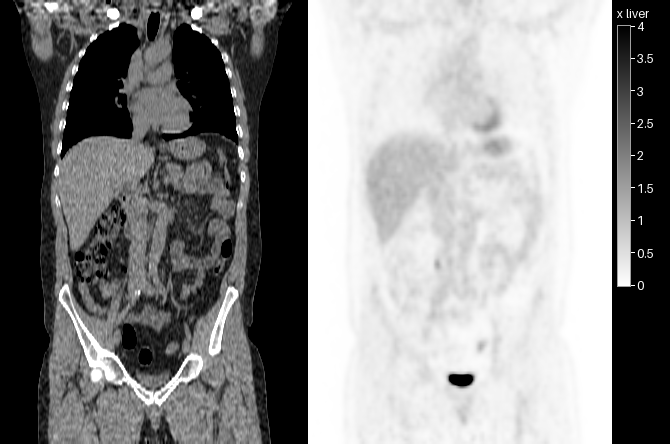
[18F]FDG PET/CT, coronal view; left: CT; right: PET, darker meaning more uptake.
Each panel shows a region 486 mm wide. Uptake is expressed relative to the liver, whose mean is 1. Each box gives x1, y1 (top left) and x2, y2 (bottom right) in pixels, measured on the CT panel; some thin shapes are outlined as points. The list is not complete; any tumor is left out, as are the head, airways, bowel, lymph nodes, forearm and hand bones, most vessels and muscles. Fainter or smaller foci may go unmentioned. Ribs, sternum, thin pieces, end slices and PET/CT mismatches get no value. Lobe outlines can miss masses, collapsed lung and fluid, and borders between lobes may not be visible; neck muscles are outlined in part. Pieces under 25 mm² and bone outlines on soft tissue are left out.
The plane lies in the middle of the trunk.
[{"structure": "urinary bladder", "location": "x1=137 y1=372 x2=168 y2=387", "uptake": "peak above 4 times the liver's mean, the top of the scale"}, {"structure": "liver", "location": "x1=58 y1=138 x2=154 y2=249", "uptake": "here 1.0 times the whole liver's mean"}, {"structure": "left lower lobe", "location": "x1=163 y1=122 x2=237 y2=140", "uptake": "mean uptake 0.2 times the liver's"}, {"structure": "right lower lobe", "location": "x1=61 y1=116 x2=132 y2=155", "uptake": "mean uptake 0.3 times the liver's"}, {"structure": "right middle lobe", "location": "x1=67 y1=88 x2=129 y2=121", "uptake": "mean uptake 0.3 times the liver's"}, {"structure": "left upper lobe", "location": "x1=173 y1=25 x2=234 y2=124", "uptake": "mean uptake 0.2 times the liver's"}, {"structure": "right upper lobe", "location": "x1=70 y1=25 x2=139 y2=99", "uptake": "mean uptake 0.2 times the liver's"}, {"structure": "pancreas", "location": "x1=127 y1=191 x2=146 y2=215 and x1=166 y1=163 x2=183 y2=183", "uptake": "mean uptake 0.7 times the liver's"}, {"structure": "stomach", "location": "x1=167 y1=138 x2=206 y2=158"}, {"structure": "right thyroid lobe", "location": "x1=144 y1=9 x2=147 y2=18"}, {"structure": "myocardium", "location": "x1=162 y1=100 x2=192 y2=133"}, {"structure": "left atrium", "location": "x1=139 y1=91 x2=175 y2=124", "uptake": "mean uptake 0.7 times the liver's"}, {"structure": "right atrium", "location": "x1=131 y1=106 x2=144 y2=127"}, {"structure": "left ventricle", "location": "x1=164 y1=103 x2=181 y2=127", "uptake": "mean uptake 0.8 times the liver's"}, {"structure": "aorta", "location": "x1=149 y1=213 x2=166 y2=265 and x1=145 y1=44 x2=170 y2=65", "uptake": "mean uptake 0.7 times the liver's"}, {"structure": "left iliac artery", "location": "x1=153 y1=275 x2=166 y2=296 and x1=185 y1=325 x2=190 y2=340"}, {"structure": "right iliac artery", "location": "outline 137,288 140,288 139,296 133,305 130,306 130,309 126,310 115,327 116,319 122,310 126,309 127,303 130,302 134,291 136,291"}, {"structure": "left iliac vein", "location": "x1=140 y1=281 x2=155 y2=296"}, {"structure": "left external iliac vein", "location": "x1=182 y1=341 x2=189 y2=352"}, {"structure": "right common iliac vein", "location": "x1=128 y1=278 x2=138 y2=296"}, {"structure": "right external iliac vein", "location": "x1=114 y1=331 x2=120 y2=343"}, {"structure": "inferior vena cava", "location": "x1=130 y1=213 x2=146 y2=271 and x1=127 y1=122 x2=148 y2=149", "uptake": "mean uptake 0.7 times the liver's"}, {"structure": "portal and splenic vein", "location": "x1=164 y1=178 x2=170 y2=183"}, {"structure": "pulmonary artery", "location": "x1=145 y1=66 x2=171 y2=83", "uptake": "mean uptake 0.7 times the liver's"}, {"structure": "left gluteus medius", "location": "x1=230 y1=310 x2=244 y2=352", "uptake": "mean uptake 0.2 times the liver's"}, {"structure": "right gluteus medius", "location": "x1=51 y1=316 x2=66 y2=365", "uptake": "mean uptake 0.3 times the liver's"}, {"structure": "left gluteus minimus", "location": "x1=223 y1=316 x2=235 y2=355", "uptake": "mean uptake 0.2 times the liver's"}, {"structure": "right gluteus minimus", "location": "x1=64 y1=313 x2=79 y2=362", "uptake": "mean uptake 0.3 times the liver's"}, {"structure": "left iliopsoas", "location": "outline 221,294 221,309 214,327 211,328 206,347 206,355 209,356 214,366 221,366 223,372 222,384 216,390 208,380 203,356 192,349 191,341 196,322 212,309", "uptake": "mean uptake 0.2 times the liver's"}, {"structure": "right iliopsoas", "location": "x1=75 y1=297 x2=118 y2=349 and x1=82 y1=385 x2=95 y2=399", "uptake": "mean uptake 0.3 times the liver's"}, {"structure": "left hip bone", "location": "outline 191,353 194,356 200,356 202,360 200,371 195,377 190,377 189,380 179,380 173,390 158,405 155,402 155,391 160,391 161,388 165,388 166,385 170,384 172,378 181,368 182,363", "uptake": "mean uptake 0.4 times the liver's"}, {"structure": "left ilium", "location": "outline 228,288 234,288 237,291 237,296 226,313 218,352 211,355 209,347 212,331 218,321", "uptake": "mean uptake 0.5 times the liver's"}, {"structure": "right hip bone", "location": "outline 64,285 67,285 73,309 93,340 102,350 108,350 109,353 117,356 124,371 135,381 135,384 145,388 146,391 150,391 152,402 144,402 130,384 114,384 113,380 107,380 102,371 98,371 97,368 89,365 73,319 59,299 60,291", "uptake": "mean uptake 0.5 times the liver's"}, {"structure": "left clavicle", "location": "x1=192 y1=9 x2=201 y2=18"}, {"structure": "right clavicle", "location": "x1=108 y1=9 x2=118 y2=18"}, {"structure": "right femur", "location": "x1=91 y1=369 x2=102 y2=384"}, {"structure": "right humerus", "location": "x1=46 y1=3 x2=56 y2=12"}, {"structure": "right ribs", "location": "x1=109 y1=22 x2=118 y2=30 and x1=90 y1=34 x2=96 y2=40 and x1=79 y1=50 x2=84 y2=55 and x1=73 y1=66 x2=77 y2=74 and x1=67 y1=81 x2=72 y2=90 and x1=63 y1=103 x2=67 y2=108 and x1=59 y1=119 x2=65 y2=130 and x1=57 y1=141 x2=61 y2=152 and x1=54 y1=166 x2=58 y2=174 and x1=56 y1=197 x2=59 y2=205"}, {"structure": "left ribs", "location": "x1=192 y1=25 x2=200 y2=33 and x1=212 y1=38 x2=217 y2=46 and x1=222 y1=53 x2=227 y2=62 and x1=226 y1=69 x2=230 y2=77 and x1=231 y1=88 x2=236 y2=96 and x1=234 y1=106 x2=239 y2=115 and x1=237 y1=125 x2=241 y2=137 and x1=238 y1=147 x2=242 y2=158 and x1=241 y1=172 x2=244 y2=180 and x1=238 y1=200 x2=241 y2=205"}]